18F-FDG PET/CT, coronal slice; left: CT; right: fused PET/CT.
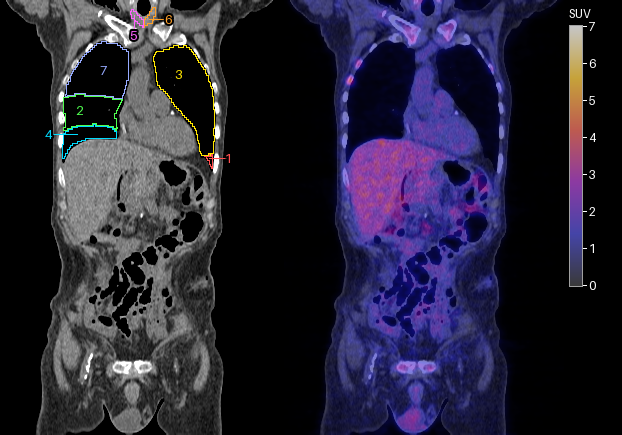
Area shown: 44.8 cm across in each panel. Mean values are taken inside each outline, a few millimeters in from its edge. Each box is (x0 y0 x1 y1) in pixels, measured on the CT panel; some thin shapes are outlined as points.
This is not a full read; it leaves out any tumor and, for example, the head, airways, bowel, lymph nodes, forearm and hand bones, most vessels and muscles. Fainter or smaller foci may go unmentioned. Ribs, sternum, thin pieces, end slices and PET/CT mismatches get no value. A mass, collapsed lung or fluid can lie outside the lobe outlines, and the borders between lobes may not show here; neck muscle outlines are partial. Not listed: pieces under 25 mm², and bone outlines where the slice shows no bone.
The plane lies in the front part of the trunk.
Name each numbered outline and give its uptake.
1: left lower lobe
2: right middle lobe, SUVmean about 0.4
3: left upper lobe, SUVmean about 0.3
4: right lower lobe, SUVmean about 0.4
5: right thyroid lobe
6: left thyroid lobe
7: right upper lobe, SUVmean about 0.4
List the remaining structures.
Liver: (63 139 165 239); SUVmean about 2.7
Pancreas: (139 191 153 205)
Stomach: (150 157 189 188); SUVmean about 0.7
Myocardium: (152 114 197 155); SUVmean about 1.4
Right atrium: (115 101 139 140); SUVmean about 1.4
Left ventricle: (164 122 192 151); SUVmean about 1.6
Right ventricle: (134 122 161 149); SUVmean about 1.7
Aorta: (126 62 149 117); SUVmean about 1.6
Left femoral artery: (174 356 178 372)
Right femoral artery: (80 347 94 380); SUVmean about 1.2
Main pulmonary artery: (149 88 169 115); SUVmean about 1.8
Left iliopsoas: (193 351 197 359)
Right iliopsoas: (60 332 80 368)
Left pubic bone: (134 360 151 374); SUVmean about 2.0
Right pubic bone: (112 360 130 374); SUVmean about 2.2
Left clavicle: (154 19 171 40); SUVmean about 2.1
Right clavicle: (104 15 135 44); SUVmean about 2.0
Right ribs: (104 34 116 40) and (85 45 91 51) and (71 60 77 68) and (63 75 69 83) and (59 92 62 100) and (59 112 64 123) and (58 133 62 145) and (58 167 64 185)
Left ribs: (171 34 185 44) and (193 49 199 57) and (204 64 208 72) and (212 82 216 91) and (214 103 217 113) and (215 126 219 138) and (213 154 217 171)